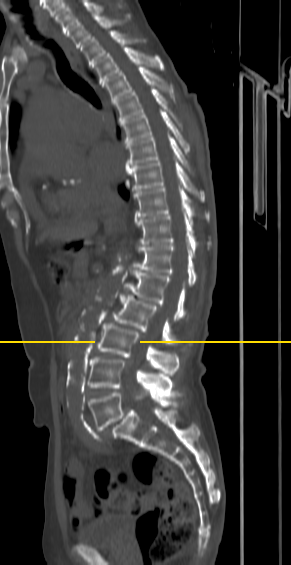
The yellow line on this side view shows where the following axial slice lies.
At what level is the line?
Level: L3.
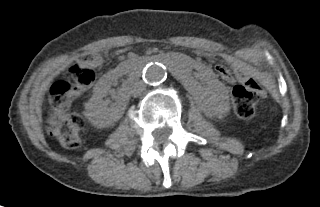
Transverse CT slice, soft-tissue window.
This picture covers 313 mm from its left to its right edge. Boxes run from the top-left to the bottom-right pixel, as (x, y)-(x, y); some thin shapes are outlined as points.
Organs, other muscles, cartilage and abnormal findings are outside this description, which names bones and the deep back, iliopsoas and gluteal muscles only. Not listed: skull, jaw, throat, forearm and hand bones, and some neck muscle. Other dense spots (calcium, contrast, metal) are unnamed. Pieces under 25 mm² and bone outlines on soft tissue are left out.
Structures:
- Part of L2: outline (170, 144) (175, 154) (170, 154) (166, 160) (170, 184) (165, 186) (160, 163) (156, 159) (149, 162) (147, 154) (151, 149) (163, 158) (164, 151)
- L3 vertebra: (135, 90)-(205, 160)
- Left 10th rib: (280, 79)-(285, 93)
- Left 11th rib: (282, 117)-(286, 125)
- Left deep back muscles: (173, 146)-(234, 185)
- Right deep back muscles: (91, 161)-(159, 189)
- Left psoas: (187, 102)-(216, 135)
- Right psoas: (107, 118)-(128, 151)